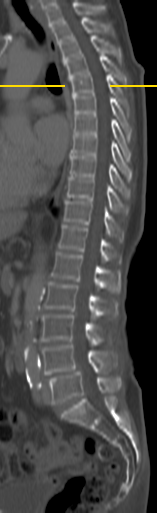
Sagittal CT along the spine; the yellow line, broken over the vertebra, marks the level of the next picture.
The slice is at T5.
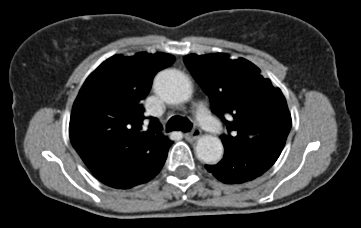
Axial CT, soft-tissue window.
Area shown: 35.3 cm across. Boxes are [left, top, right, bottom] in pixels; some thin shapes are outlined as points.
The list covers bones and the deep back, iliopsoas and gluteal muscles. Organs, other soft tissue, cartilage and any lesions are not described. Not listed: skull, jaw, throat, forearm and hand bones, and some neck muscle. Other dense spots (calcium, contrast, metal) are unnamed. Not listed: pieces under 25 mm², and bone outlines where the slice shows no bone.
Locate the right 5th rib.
At [78, 166, 102, 190].
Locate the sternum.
At [166, 42, 190, 53].
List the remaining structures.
Right scapula: [42, 151, 99, 201]
Left 5th rib: [272, 145, 288, 173]
Left scapula: outline 316,141 319,144 318,147 306,154 298,171 276,188 271,200 261,201 300,165 306,147 309,143
Right deep back muscles: [152, 185, 180, 201]
Left deep back muscles: [189, 183, 214, 199]
Left 4th rib: [291, 109, 297, 128]
Right 4th rib: [63, 113, 68, 144]
T5 vertebra: [169, 142, 194, 170] and [168, 176, 197, 190]
Right 3rd rib: [86, 47, 118, 76]
Left 3rd rib: [269, 74, 288, 96]